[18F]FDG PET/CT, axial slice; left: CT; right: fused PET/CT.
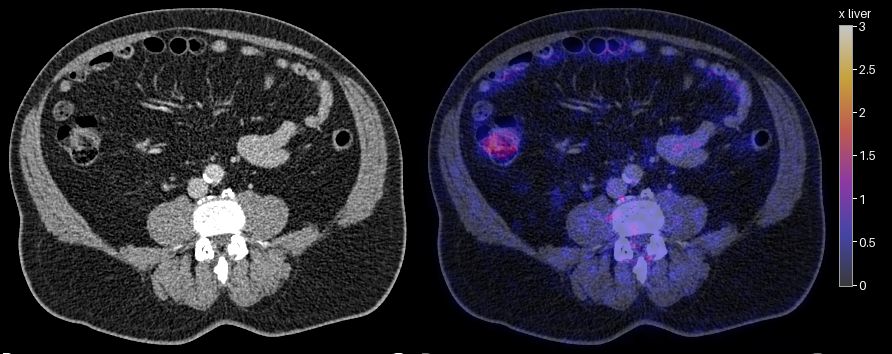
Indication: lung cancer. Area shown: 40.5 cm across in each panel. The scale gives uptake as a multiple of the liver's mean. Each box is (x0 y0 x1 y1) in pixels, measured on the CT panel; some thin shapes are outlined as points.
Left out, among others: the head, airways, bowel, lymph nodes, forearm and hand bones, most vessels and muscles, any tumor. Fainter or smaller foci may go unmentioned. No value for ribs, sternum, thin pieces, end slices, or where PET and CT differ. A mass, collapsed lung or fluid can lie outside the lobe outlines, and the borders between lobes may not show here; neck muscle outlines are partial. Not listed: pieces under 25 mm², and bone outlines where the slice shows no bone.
The slice passes through the abdomen.
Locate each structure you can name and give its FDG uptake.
Aorta (205 164 224 182): about 0.5 x liver. The IVC is at (188 178 207 197), about 0.6 x liver. Left paraspinal muscles, (231 249 287 302), about 0.3 x liver. Right paraspinal muscles, (154 258 216 305), about 0.3 x liver. The left psoas muscle is at (240 192 285 236), about 0.4 x liver. The right psoas muscle is at (149 198 191 243), about 0.5 x liver. Vertebrae (parts of two levels): (192 201 247 259) and (259 241 267 245) and (229 243 238 253) and (203 246 213 257) and (217 257 227 280).